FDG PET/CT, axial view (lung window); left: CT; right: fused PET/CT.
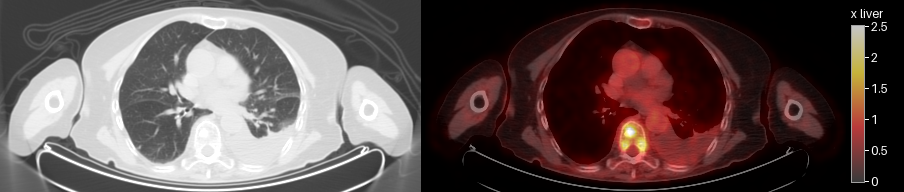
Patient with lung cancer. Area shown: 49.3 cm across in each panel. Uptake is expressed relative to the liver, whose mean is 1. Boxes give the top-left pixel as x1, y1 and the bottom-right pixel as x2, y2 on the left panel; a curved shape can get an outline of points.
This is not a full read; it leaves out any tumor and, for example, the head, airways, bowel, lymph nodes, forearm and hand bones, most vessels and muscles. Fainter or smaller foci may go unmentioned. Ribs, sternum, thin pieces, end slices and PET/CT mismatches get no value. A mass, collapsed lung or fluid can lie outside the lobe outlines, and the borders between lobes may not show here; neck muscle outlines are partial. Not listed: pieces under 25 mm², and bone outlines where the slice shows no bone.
Thoracic level.
| Structure | Location | Uptake |
|---|---|---|
| left lower lobe | x1=240 y1=96 x2=299 y2=139 | mean uptake 0.4 times the liver's |
| right lower lobe | x1=121 y1=99 x2=212 y2=163 | mean uptake 0.3 times the liver's |
| right middle lobe | x1=124 y1=72 x2=182 y2=104 | mean uptake 0.3 times the liver's |
| left upper lobe | x1=208 y1=27 x2=300 y2=106 | mean uptake 0.2 times the liver's |
| right upper lobe | outline 176,21 199,23 212,30 187,54 184,75 155,71 141,76 128,86 123,96 125,104 119,106 119,89 128,67 156,31 | mean uptake 0.2 times the liver's |
| left atrium | x1=207 y1=89 x2=230 y2=105 | mean uptake 0.8 times the liver's |
| aorta | x1=188 y1=49 x2=213 y2=76 and x1=220 y1=111 x2=244 y2=133 | mean uptake 0.9 times the liver's |
| pulmonary artery | x1=215 y1=56 x2=235 y2=78 | mean uptake 0.8 times the liver's |
| left deep back muscles | x1=213 y1=164 x2=233 y2=174 | - |
| right deep back muscles | x1=184 y1=163 x2=204 y2=175 | - |
| left humerus | x1=359 y1=99 x2=377 y2=119 | mean uptake 0.2 times the liver's |
| right humerus | x1=45 y1=90 x2=63 y2=112 | mean uptake 0.2 times the liver's |
| sternum | x1=202 y1=16 x2=226 y2=28 | - |
| vertebrae (parts of two levels) | x1=184 y1=121 x2=232 y2=168 and x1=207 y1=171 x2=209 y2=177 | - |
| right ribs | x1=133 y1=38 x2=148 y2=58 and x1=114 y1=79 x2=121 y2=92 and x1=113 y1=100 x2=117 y2=112 and x1=117 y1=117 x2=122 y2=129 and x1=126 y1=139 x2=136 y2=155 and x1=155 y1=166 x2=174 y2=171 | - |
| left ribs | x1=282 y1=48 x2=294 y2=65 and x1=299 y1=81 x2=305 y2=94 and x1=300 y1=103 x2=305 y2=113 and x1=296 y1=118 x2=301 y2=130 and x1=281 y1=139 x2=291 y2=155 and x1=238 y1=162 x2=261 y2=171 | - |
Focal uptake in the spine, at x1=201 y1=126 x2=210 y2=135: peak above 2.5 times the liver's mean, the top of the scale. There is a focus of increased uptake in the spine (peak uptake 2.1 times the liver's mean), at x1=215 y1=141 x2=218 y2=145.